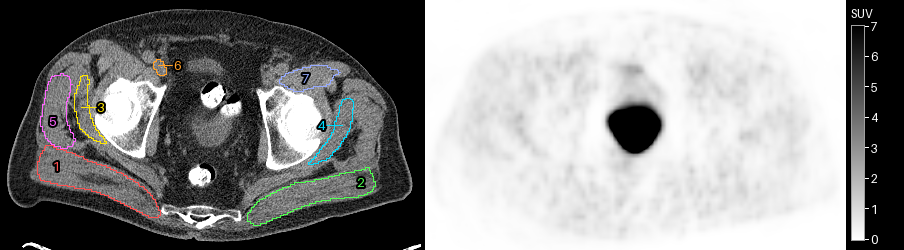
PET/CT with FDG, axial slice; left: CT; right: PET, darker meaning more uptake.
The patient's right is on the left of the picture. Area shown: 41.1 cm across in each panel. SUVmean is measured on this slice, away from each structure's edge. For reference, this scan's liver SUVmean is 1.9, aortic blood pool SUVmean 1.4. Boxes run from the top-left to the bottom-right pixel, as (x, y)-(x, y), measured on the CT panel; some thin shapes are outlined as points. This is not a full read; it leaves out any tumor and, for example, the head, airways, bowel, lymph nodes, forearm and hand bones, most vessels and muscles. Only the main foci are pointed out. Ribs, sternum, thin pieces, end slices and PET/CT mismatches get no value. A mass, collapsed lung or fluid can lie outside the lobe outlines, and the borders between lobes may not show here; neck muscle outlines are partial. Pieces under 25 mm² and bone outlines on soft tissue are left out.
The slice passes through the pelvis.
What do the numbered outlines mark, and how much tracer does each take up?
1: right gluteus maximus, mean SUV 0.5
2: left gluteus maximus, mean SUV 0.6
3: right gluteus minimus, mean SUV 1.0
4: left gluteus minimus, mean SUV 0.6
5: right gluteus medius, mean SUV 0.8
6: right external iliac or femoral vein
7: left iliopsoas muscle, mean SUV 0.8
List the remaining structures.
Bladder: (188, 112)-(232, 145) and (189, 59)-(222, 75); peak above the display maximum of SUV 7
Left external iliac or femoral artery: (274, 62)-(289, 74)
Right external iliac or femoral artery: (142, 50)-(153, 61)
Left external iliac or femoral vein: (262, 69)-(275, 84)
Left gluteus medius: (331, 107)-(378, 171); mean SUV 0.7
Right iliopsoas muscle: (100, 45)-(152, 78); mean SUV 0.8
Left iliac bone and acetabulum: (257, 85)-(321, 169); mean SUV 0.4
Right iliac bone and acetabulum: (97, 78)-(166, 157); mean SUV 0.5
Sacrum: (162, 206)-(240, 228); mean SUV 0.5
Left femur: (287, 105)-(324, 141); mean SUV 0.2
Right femur: (97, 93)-(131, 124)